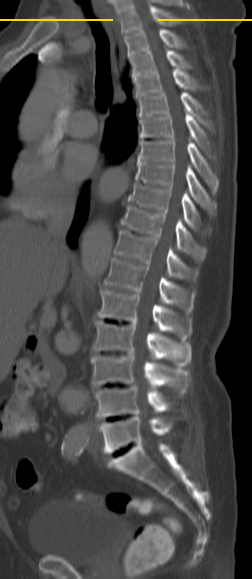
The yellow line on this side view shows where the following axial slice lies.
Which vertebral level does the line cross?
The slice is at T1.
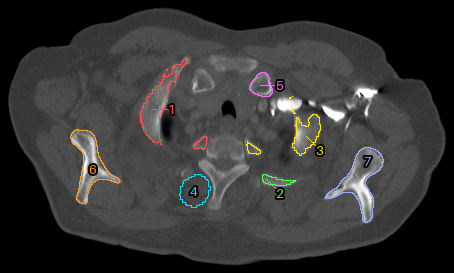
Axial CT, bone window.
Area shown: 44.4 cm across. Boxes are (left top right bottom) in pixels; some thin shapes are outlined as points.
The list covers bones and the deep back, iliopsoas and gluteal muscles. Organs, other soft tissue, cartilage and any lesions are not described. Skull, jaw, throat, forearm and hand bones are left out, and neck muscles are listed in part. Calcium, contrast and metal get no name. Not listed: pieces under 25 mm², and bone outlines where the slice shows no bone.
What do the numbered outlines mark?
1: right rib
2: left rib
3: left rib
4: right deep back muscles
5: left clavicle
6: right scapula
7: left scapula
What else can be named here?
T1 vertebra: (199 136 248 209)
Part of T2: (182 168 191 178) and (251 177 259 185)
Sternum: (212 54 256 72)
Right clavicle: (191 68 214 93)
Left deep back muscles: (226 182 256 213)